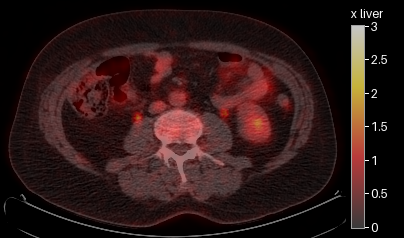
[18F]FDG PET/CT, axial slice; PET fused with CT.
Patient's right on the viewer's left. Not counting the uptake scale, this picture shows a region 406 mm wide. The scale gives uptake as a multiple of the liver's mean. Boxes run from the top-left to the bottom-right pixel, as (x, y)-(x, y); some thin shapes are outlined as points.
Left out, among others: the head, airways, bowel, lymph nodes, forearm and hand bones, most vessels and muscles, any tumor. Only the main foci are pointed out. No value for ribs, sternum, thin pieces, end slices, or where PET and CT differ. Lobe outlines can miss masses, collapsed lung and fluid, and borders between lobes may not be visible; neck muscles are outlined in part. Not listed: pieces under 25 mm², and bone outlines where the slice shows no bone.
The slice passes through the abdomen.
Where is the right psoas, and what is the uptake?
At (125, 119)-(152, 154); mean uptake 0.3 times the liver's.
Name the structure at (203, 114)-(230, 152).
Left psoas, mean uptake 0.2 times the liver's.
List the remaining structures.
Vertebra: outline (172, 111) (184, 111) (193, 115) (201, 125) (201, 133) (194, 143) (169, 142) (165, 147) (182, 156) (196, 146) (222, 164) (206, 156) (187, 158) (182, 162) (183, 181) (173, 157) (165, 160) (154, 155) (163, 145) (155, 133) (155, 123) (161, 116); mean uptake 0.8 times the liver's
Inferior vena cava: (149, 101)-(165, 113)
Left deep back muscles: (187, 162)-(238, 199); mean uptake 0.2 times the liver's
Aorta: (168, 91)-(184, 105)
Left kidney: (238, 104)-(270, 140); mean uptake 1.0 times the liver's
Right deep back muscles: (120, 164)-(178, 200); mean uptake 0.2 times the liver's